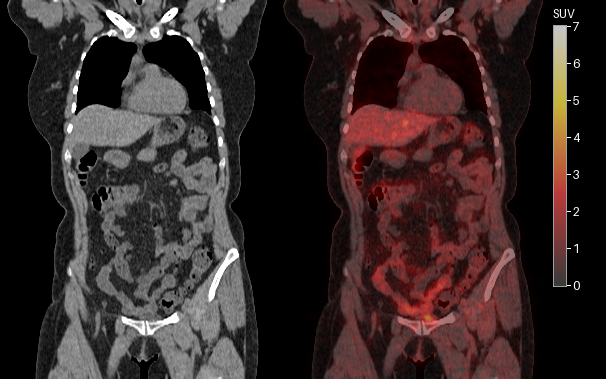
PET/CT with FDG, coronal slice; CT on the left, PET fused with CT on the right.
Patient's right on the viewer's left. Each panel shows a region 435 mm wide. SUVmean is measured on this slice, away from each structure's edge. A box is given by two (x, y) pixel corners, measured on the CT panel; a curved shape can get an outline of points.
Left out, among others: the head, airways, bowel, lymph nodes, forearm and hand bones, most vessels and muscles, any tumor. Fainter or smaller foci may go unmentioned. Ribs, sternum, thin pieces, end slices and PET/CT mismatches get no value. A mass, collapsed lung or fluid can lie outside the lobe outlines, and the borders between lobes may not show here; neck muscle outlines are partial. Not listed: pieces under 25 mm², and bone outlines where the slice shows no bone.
The plane lies in the front part of the trunk.
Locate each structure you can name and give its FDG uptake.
Urinary bladder (134, 311)-(160, 320) and (122, 310)-(130, 314): peak SUV 4.0 in this picture. Gallbladder, (71, 143)-(88, 157), SUVmean 1.6. Liver, (70, 105)-(161, 149), SUVmean 1.9. Left lower lobe: (204, 107)-(210, 113). Right middle lobe, (76, 75)-(124, 112), SUVmean 0.4. Left upper lobe, (143, 36)-(209, 108), SUVmean 0.4. The right upper lobe is at (80, 38)-(135, 76), SUVmean 0.4. Pancreas at (136, 148)-(155, 160). Stomach, (150, 116)-(184, 147) and (108, 150)-(129, 168), SUVmean 1.1. Right thyroid lobe at (135, 8)-(137, 12). Myocardium outline (161, 77) (171, 77) (184, 86) (186, 102) (181, 112) (164, 113) (155, 106) (152, 90): SUVmean 0.8. Right atrium: (122, 73)-(130, 85). The left ventricle is at (159, 83)-(182, 110), SUVmean 0.9. Right ventricle (129, 66)-(161, 113): SUVmean 0.9. Aorta at (134, 56)-(137, 61). The left external iliac or femoral artery is at (185, 296)-(189, 303). Right femoral artery at (95, 313)-(99, 327). Left external iliac or femoral vein at (182, 302)-(186, 310). Pulmonary artery at (149, 64)-(156, 67). Left gluteus medius (224, 266)-(241, 310): SUVmean 0.8. The left gluteus minimus is at (218, 270)-(229, 312), SUVmean 0.8. Left iliopsoas, outline (221, 261) (220, 267) (209, 285) (203, 309) (201, 310) (201, 314) (206, 321) (211, 319) (217, 321) (217, 331) (212, 339) (205, 340) (200, 331) (197, 315) (190, 307) (190, 298) (200, 283) (206, 279), SUVmean 1.0. Right iliopsoas at (77, 296)-(85, 316). Left ilium, outline (230, 248) (235, 248) (237, 256) (222, 270) (213, 297) (209, 301) (208, 295) (211, 283) (215, 279), SUVmean 1.1. Left pubic bone outline (172, 313) (176, 313) (177, 315) (178, 320) (176, 322) (160, 325) (151, 335) (148, 335) (146, 321) (161, 321) (170, 317): SUVmean 1.6. Right pubic bone, (122, 317)-(144, 335), SUVmean 1.5. Right ilium: (68, 266)-(70, 275). Left clavicle at (161, 8)-(176, 22) and (150, 26)-(158, 37). The right clavicle is at (106, 11)-(133, 38), SUVmean 0.9. Left humerus at (220, 0)-(225, 3). Right humerus at (52, 0)-(56, 1). Right ribs: (105, 30)-(115, 37) and (90, 38)-(96, 44) and (81, 53)-(85, 61) and (76, 71)-(79, 78) and (73, 86)-(76, 93) and (72, 103)-(75, 112) and (67, 124)-(71, 132) and (65, 150)-(70, 158). Left ribs at (167, 30)-(179, 35) and (186, 38)-(191, 46) and (197, 53)-(203, 59) and (204, 68)-(207, 74) and (206, 84)-(210, 91) and (209, 98)-(213, 106) and (214, 116)-(217, 123) and (218, 137)-(221, 145) and (219, 158)-(224, 166).